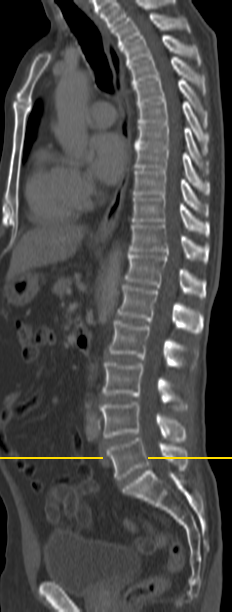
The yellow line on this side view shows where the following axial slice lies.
The line crosses the L5 vertebral body.
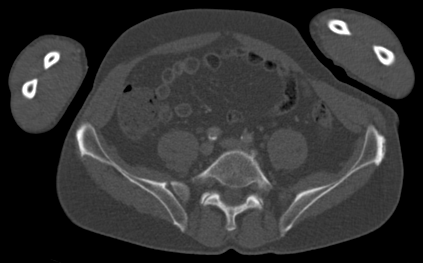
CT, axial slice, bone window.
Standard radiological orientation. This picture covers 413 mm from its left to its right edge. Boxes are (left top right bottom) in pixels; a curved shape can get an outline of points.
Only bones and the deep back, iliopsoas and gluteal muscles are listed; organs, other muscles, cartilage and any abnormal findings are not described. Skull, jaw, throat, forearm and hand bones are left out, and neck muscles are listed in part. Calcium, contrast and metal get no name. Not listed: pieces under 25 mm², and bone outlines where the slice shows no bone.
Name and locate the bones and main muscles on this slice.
L5 vertebra at (197 151 272 190) and outline 214,194 227,206 242,205 252,195 261,208 245,208 240,211 233,217 235,228 228,230 225,227 225,212 216,205 203,204. Left ilium at outline 370,123 384,137 383,159 378,165 373,162 360,168 346,181 320,196 280,236 280,217 290,207 297,192 327,185 341,177 359,157. Right ilium at outline 82,122 93,126 99,144 123,168 137,177 167,182 166,187 186,212 184,231 174,224 170,212 149,191 131,182 112,165 87,154 80,156 76,131. Sacrum: (171 182 189 199). The left deep back muscles are at (239 212 275 245). The right deep back muscles are at (191 206 224 242). Left gluteus medius at outline 365,166 372,166 373,171 364,187 335,207 313,218 300,219 314,203. Right gluteus medius: outline 88,158 153,197 166,211 166,218 157,218 126,204 100,187 83,165. Left psoas at (267 129 306 167). The left iliacus is at (300 172 335 185) and (344 138 361 167). Right psoas at (159 131 198 167). The right iliacus is at outline 113,154 118,155 130,165 158,169 162,172 162,176 150,177 134,173 120,164.